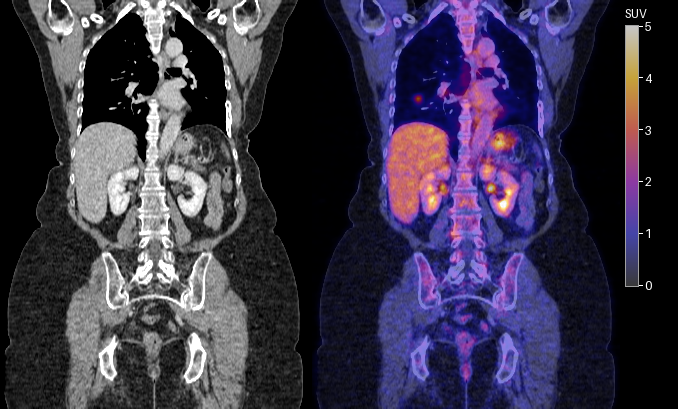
[18F]FDG PET/CT, coronal reformat; left: CT; right: fused PET/CT.
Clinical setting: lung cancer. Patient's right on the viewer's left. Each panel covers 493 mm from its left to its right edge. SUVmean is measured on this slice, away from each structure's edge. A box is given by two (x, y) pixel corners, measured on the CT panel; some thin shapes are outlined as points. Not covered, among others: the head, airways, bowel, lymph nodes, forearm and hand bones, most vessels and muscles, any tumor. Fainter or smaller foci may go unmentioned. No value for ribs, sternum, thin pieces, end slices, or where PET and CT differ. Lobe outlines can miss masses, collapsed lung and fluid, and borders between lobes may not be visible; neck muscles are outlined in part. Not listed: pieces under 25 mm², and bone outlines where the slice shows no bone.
The plane lies in the middle of the trunk.
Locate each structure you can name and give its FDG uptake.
[{"structure": "left adrenal gland", "location": "(174, 154)-(177, 162)"}, {"structure": "left kidney", "location": "(177, 171)-(206, 215) and (167, 165)-(182, 179)", "uptake": "SUVmean 3.1"}, {"structure": "right kidney", "location": "(107, 167)-(137, 215)", "uptake": "SUVmean 2.9"}, {"structure": "liver", "location": "(74, 122)-(135, 222)", "uptake": "SUVmean 2.9"}, {"structure": "left lower lobe", "location": "(181, 86)-(226, 134)", "uptake": "SUVmean 0.7"}, {"structure": "right lower lobe", "location": "(81, 88)-(148, 158) and (141, 83)-(153, 95) and (140, 64)-(156, 76)", "uptake": "SUVmean 0.8"}, {"structure": "left upper lobe", "location": "(170, 17)-(224, 91)", "uptake": "SUVmean 0.4"}, {"structure": "right upper lobe", "location": "(84, 15)-(151, 98)", "uptake": "SUVmean 0.5"}, {"structure": "pancreas", "location": "(190, 161)-(205, 170)"}, {"structure": "spleen", "location": "(225, 150)-(228, 155)"}, {"structure": "stomach", "location": "(176, 133)-(195, 155)", "uptake": "SUVmean 3.5"}, {"structure": "left atrium", "location": "(159, 86)-(177, 104)"}, {"structure": "aorta", "location": "(159, 116)-(179, 160) and (166, 38)-(182, 57)", "uptake": "SUVmean 1.9"}, {"structure": "portal and splenic vein", "location": "(184, 159)-(187, 162)"}, {"structure": "pulmonary artery", "location": "(175, 56)-(186, 67)", "uptake": "SUVmean 2.0"}, {"structure": "left gluteus maximus", "location": "(215, 293)-(246, 408)", "uptake": "SUVmean 0.6"}, {"structure": "right gluteus maximus", "location": "(65, 287)-(97, 408)", "uptake": "SUVmean 0.7"}, {"structure": "left gluteus medius", "location": "(206, 261)-(228, 320)", "uptake": "SUVmean 0.8"}, {"structure": "right gluteus medius", "location": "(88, 257)-(104, 309)", "uptake": "SUVmean 0.8"}, {"structure": "left psoas", "location": "(167, 195)-(189, 243)", "uptake": "SUVmean 0.8"}, {"structure": "right psoas", "location": "(117, 204)-(134, 245)", "uptake": "SUVmean 1.0"}, {"structure": "left ilium", "location": "(183, 251)-(212, 309)", "uptake": "SUVmean 1.5"}, {"structure": "left hip bone", "location": "(183, 332)-(205, 384)", "uptake": "SUVmean 1.0"}, {"structure": "right ilium", "location": "(101, 251)-(125, 309)", "uptake": "SUVmean 1.6"}, {"structure": "right ischium", "location": "(98, 336)-(116, 380)", "uptake": "SUVmean 1.1"}, {"structure": "sacrum", "location": "(123, 270)-(188, 307)", "uptake": "SUVmean 0.9"}, {"structure": "left clavicle", "location": "(208, 8)-(218, 18)"}, {"structure": "right clavicle", "location": "(90, 13)-(102, 23)", "uptake": "SUVmean 0.7"}, {"structure": "left humerus", "location": "(233, 0)-(258, 29)", "uptake": "SUVmean 0.5"}, {"structure": "right humerus", "location": "(48, 0)-(73, 35)", "uptake": "SUVmean 0.5"}, {"structure": "left scapula", "location": "(233, 23)-(246, 35) and (218, 13)-(225, 23)"}, {"structure": "right scapula", "location": "(81, 17)-(88, 27)"}, {"structure": "vertebrae (parts of 14 levels)", "location": "(141, 0)-(165, 10) and (144, 11)-(163, 23) and (147, 24)-(162, 37) and (150, 38)-(160, 50) and (153, 51)-(157, 52) and (147, 105)-(157, 117) and (147, 120)-(158, 134) and (147, 137)-(156, 151) and (147, 154)-(156, 170) and (142, 173)-(163, 188) and (138, 193)-(167, 211) and (139, 214)-(168, 234) and (139, 236)-(152, 247) and (158, 236)-(172, 247) and (137, 251)-(143, 262) and (167, 251)-(173, 262) and (164, 255)-(166, 260) and (144, 257)-(146, 260) and (140, 261)-(151, 271) and (159, 261)-(169, 271)", "uptake": "SUVmean 2.0"}, {"structure": "right ribs", "location": "outline (127, 4) (133, 4) (133, 7) (130, 8) (119, 19) (118, 22) (115, 23) (117, 17) (119, 16) (119, 13) and (137, 11)-(141, 14) and (92, 38)-(99, 44) and (84, 51)-(88, 55) and (79, 62)-(83, 72) and (78, 81)-(83, 87) and (77, 94)-(83, 102) and (77, 107)-(81, 117) and (77, 126)-(80, 136) and (70, 148)-(74, 157) and (70, 174)-(73, 183) and (70, 201)-(73, 203)"}, {"structure": "left ribs", "location": "(170, 4)-(193, 25) and (165, 11)-(169, 14) and (208, 38)-(214, 42) and (219, 51)-(224, 57) and (224, 66)-(228, 74) and (225, 81)-(229, 89) and (225, 101)-(230, 110) and (226, 111)-(231, 121) and (227, 126)-(230, 138) and (233, 150)-(236, 158) and (237, 174)-(240, 185) and (234, 199)-(238, 203)"}]
Increased uptake in or close to the left kidney lies at (176, 186)-(180, 190), (187, 201)-(194, 207) and (194, 191)-(197, 194); highest among them: peak above SUV 5, the top of the scale. Increased uptake in or close to the right kidney lies at (118, 197)-(121, 202); peak SUV 4.5 in this picture.